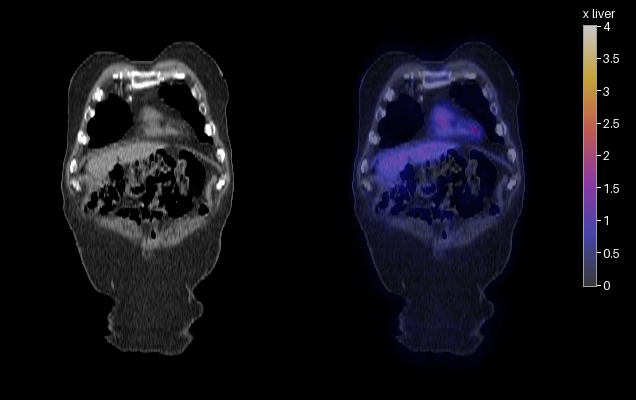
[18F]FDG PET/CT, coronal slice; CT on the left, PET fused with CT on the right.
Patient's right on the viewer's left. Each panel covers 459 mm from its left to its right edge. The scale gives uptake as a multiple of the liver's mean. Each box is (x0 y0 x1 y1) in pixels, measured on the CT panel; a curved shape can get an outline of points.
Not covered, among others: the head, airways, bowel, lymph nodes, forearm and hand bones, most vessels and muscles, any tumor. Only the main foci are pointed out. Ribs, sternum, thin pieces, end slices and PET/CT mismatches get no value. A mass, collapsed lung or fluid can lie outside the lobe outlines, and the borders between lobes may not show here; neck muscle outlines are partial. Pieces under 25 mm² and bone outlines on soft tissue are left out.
The plane lies in the front part of the trunk.
Outlined structures:
- Liver: (87 144 159 177); here 1.0 times the whole liver's mean
- Right middle lobe: (89 103 131 146); mean uptake 0.1 times the liver's
- Left upper lobe: outline 173,87 184,87 184,90 188,91 191,99 194,100 198,115 203,119 202,133 205,137 210,137 210,140 201,140 201,137 195,133 194,125 190,124 182,115 182,109 178,105 171,105 168,102 168,97 163,91 172,91
- Right ventricle: (143 109 176 136)
- Sternum: (131 72 159 90)
- Right ribs: (94 91 96 99) and (85 109 93 118) and (78 131 85 143) and (72 159 74 165)
- Left ribs: (193 87 199 96) and (199 106 205 115) and (204 125 214 133) and (218 150 224 158)